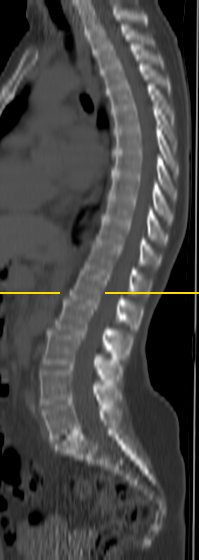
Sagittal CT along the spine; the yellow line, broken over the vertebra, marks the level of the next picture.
The line crosses the L1 vertebral body.
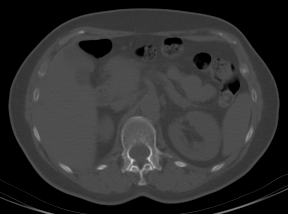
Transverse CT slice, bone window.
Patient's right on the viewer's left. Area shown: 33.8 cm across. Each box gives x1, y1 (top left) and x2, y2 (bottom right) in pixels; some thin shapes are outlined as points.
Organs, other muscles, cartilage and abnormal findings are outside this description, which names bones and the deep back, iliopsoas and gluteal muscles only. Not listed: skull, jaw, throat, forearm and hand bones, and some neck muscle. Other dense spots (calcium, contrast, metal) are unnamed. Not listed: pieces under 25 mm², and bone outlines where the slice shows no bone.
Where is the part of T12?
At x1=129 y1=163 x2=152 y2=185.
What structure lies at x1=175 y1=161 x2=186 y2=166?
Left 12th rib.
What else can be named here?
Left 8th rib: x1=241 y1=68 x2=248 y2=74
Left 11th rib: x1=211 y1=164 x2=223 y2=171
L1 vertebra: x1=121 y1=116 x2=169 y2=171
Right deep back muscles: x1=82 y1=169 x2=135 y2=191
Right 11th rib: x1=59 y1=164 x2=71 y2=172
Right 8th rib: x1=38 y1=71 x2=43 y2=76
Right 9th rib: x1=34 y1=89 x2=38 y2=100
Left 10th rib: x1=245 y1=128 x2=252 y2=141
Left deep back muscles: x1=148 y1=165 x2=202 y2=190
Right 10th rib: x1=33 y1=127 x2=39 y2=141
Right 12th rib: x1=97 y1=165 x2=106 y2=169
Left 9th rib: x1=252 y1=90 x2=256 y2=101